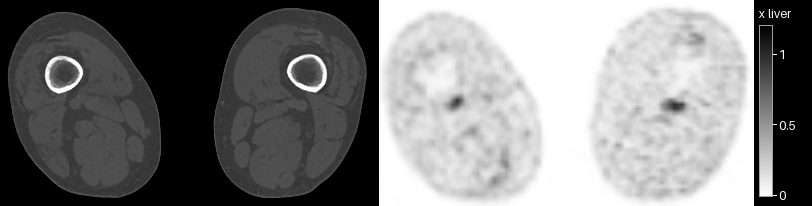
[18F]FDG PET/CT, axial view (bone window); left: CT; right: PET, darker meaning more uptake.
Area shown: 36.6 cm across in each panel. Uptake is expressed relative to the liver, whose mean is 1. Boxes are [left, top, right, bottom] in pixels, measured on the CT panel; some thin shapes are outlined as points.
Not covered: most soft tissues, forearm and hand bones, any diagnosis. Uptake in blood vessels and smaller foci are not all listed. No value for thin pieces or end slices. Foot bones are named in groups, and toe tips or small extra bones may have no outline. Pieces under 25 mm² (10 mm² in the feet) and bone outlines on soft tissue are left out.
The slice passes through the thighs.
Structures:
- Left femur: [286, 53, 327, 91]; mean uptake 0.1 times the liver's
- Right femur: [44, 54, 83, 93]; mean uptake 0.1 times the liver's